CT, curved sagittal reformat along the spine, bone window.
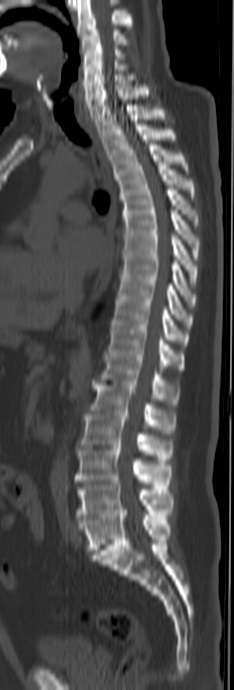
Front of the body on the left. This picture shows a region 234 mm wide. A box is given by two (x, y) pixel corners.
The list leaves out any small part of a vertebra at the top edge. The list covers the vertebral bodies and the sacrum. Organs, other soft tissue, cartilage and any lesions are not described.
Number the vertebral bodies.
The C2 vertebra is at (77, 0)-(95, 34) (only partly shown). C3 at (82, 33)-(100, 49). C4: (85, 50)-(102, 64). The C5 vertebra is at (85, 65)-(102, 79). The C6 vertebra is at (86, 80)-(103, 99). C7: (88, 95)-(106, 119). T1 at (96, 114)-(117, 134). T2: (104, 133)-(126, 154). T3: (111, 150)-(137, 174). The T4 vertebra is at (118, 170)-(147, 194). The T5 vertebra is at (123, 193)-(152, 214). T6: (125, 215)-(156, 234). T7 at (125, 235)-(156, 254). T8 at (125, 260)-(158, 279). T9 at (119, 278)-(154, 300). T10 at (114, 305)-(150, 329). T11 at (109, 330)-(144, 355). The T12 vertebra is at (104, 360)-(140, 384). L1 at (94, 385)-(133, 414). L2 at (83, 415)-(122, 445). The L3 vertebra is at (79, 450)-(118, 479). The L4 vertebra is at (81, 485)-(121, 514). L5 at (79, 515)-(122, 549). Sacrum and coccyx: (93, 535)-(192, 674).